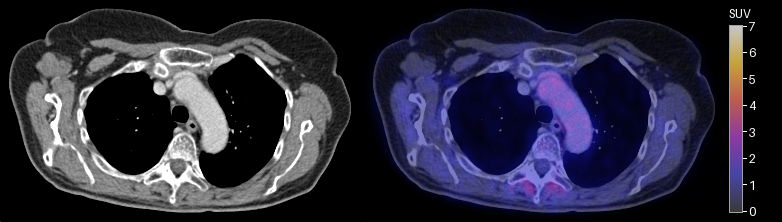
FDG PET/CT, axial view; left: CT; right: fused PET/CT.
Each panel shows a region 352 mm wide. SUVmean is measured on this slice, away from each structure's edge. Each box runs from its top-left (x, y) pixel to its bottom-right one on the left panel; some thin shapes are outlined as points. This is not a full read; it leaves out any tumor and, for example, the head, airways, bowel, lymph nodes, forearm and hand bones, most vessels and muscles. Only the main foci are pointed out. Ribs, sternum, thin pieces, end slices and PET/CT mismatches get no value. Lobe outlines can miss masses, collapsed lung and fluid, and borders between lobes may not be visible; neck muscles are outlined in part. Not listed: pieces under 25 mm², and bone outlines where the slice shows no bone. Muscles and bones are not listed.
Chest.
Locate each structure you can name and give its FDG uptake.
| Structure | Location | Uptake |
|---|---|---|
| lower lobe of the left lung | (200, 156) to (250, 187) | mean SUV 0.7 |
| upper lobe of the left lung | (210, 55) to (286, 175) | mean SUV 0.5 |
| upper lobe of the right lung | (85, 72) to (175, 173) | mean SUV 0.5 |
| aorta | (187, 82) to (227, 151) | mean SUV 1.8 |